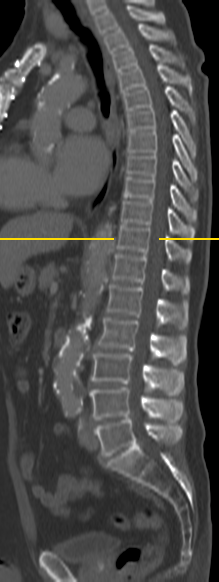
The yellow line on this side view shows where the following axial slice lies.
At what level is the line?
The line crosses the T11 vertebral body.
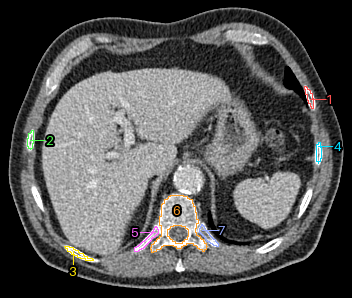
CT, axial slice, soft-tissue window.
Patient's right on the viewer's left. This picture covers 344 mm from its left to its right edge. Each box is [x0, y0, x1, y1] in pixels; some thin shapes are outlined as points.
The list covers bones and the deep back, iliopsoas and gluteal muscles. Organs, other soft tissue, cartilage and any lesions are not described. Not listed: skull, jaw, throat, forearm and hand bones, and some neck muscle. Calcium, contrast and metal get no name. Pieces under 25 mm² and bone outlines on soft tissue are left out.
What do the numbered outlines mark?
1: left 7th rib
2: right 8th rib
3: right 10th rib
4: left 8th rib
5: right 11th rib
6: T11 vertebra
7: left 11th rib
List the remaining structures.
Part of T10: [176, 261, 183, 271]
Left 9th rib: [299, 189, 312, 215]
Left 10th rib: [257, 238, 281, 252]
Right 7th rib: [47, 81, 55, 91]
Right 9th rib: [31, 186, 43, 209]
Left deep back muscles: [185, 250, 249, 271]
Right deep back muscles: [113, 250, 173, 272]